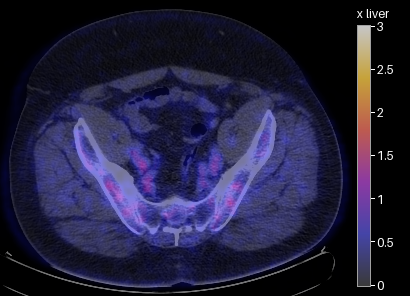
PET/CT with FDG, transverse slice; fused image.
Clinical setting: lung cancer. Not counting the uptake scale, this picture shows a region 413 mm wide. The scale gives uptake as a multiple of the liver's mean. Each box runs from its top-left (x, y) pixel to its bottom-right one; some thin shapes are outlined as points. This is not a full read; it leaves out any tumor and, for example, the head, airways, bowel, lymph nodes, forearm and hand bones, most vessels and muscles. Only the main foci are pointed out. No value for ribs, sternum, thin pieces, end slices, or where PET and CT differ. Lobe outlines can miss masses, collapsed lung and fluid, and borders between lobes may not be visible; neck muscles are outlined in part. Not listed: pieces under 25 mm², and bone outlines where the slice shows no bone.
The slice passes through the pelvis.
Structures:
- Left iliac artery: (212, 147) to (218, 154)
- Right iliac artery: (132, 141) to (140, 152)
- Left iliac vein: (208, 155) to (222, 170)
- Right iliac vein: (133, 153) to (149, 168)
- Left deep back muscles: (182, 232) to (202, 244)
- Right deep back muscles: (150, 232) to (172, 245); mean uptake 0.5 times the liver's
- Left gluteus maximus: (221, 213) to (300, 247); mean uptake 0.3 times the liver's
- Right gluteus maximus: (55, 221) to (134, 255); mean uptake 0.3 times the liver's
- Left gluteus medius: (240, 121) to (314, 213); mean uptake 0.3 times the liver's
- Right gluteus medius: (36, 135) to (110, 215); mean uptake 0.3 times the liver's
- Left gluteus minimus: outline (281, 115) (294, 118) (295, 125) (280, 164) (267, 176) (259, 178) (260, 169) (274, 149); mean uptake 0.4 times the liver's
- Right gluteus minimus: outline (62, 124) (69, 128) (72, 145) (94, 178) (95, 187) (88, 185) (77, 175) (59, 146) (55, 130); mean uptake 0.3 times the liver's
- Left iliopsoas: (217, 96) to (271, 160); mean uptake 0.2 times the liver's
- Right iliopsoas: (72, 106) to (131, 162); mean uptake 0.2 times the liver's
- Left ilium: outline (268, 110) (275, 121) (271, 152) (253, 176) (228, 221) (215, 230) (212, 220) (216, 214) (224, 177) (247, 152); mean uptake 0.6 times the liver's
- Right ilium: outline (80, 118) (107, 159) (124, 171) (128, 193) (139, 223) (139, 233) (133, 232) (123, 223) (99, 182) (82, 162) (73, 133); mean uptake 0.7 times the liver's
- Sacrum: outline (128, 180) (146, 201) (156, 204) (173, 197) (198, 202) (207, 197) (219, 183) (221, 190) (216, 209) (202, 230) (196, 229) (195, 216) (192, 214) (182, 217) (182, 222) (172, 226) (179, 228) (186, 225) (191, 228) (189, 231) (179, 232) (175, 243) (175, 235) (163, 229) (169, 225) (169, 220) (180, 219) (158, 214) (158, 227) (153, 233) (150, 232) (140, 223); mean uptake 0.6 times the liver's